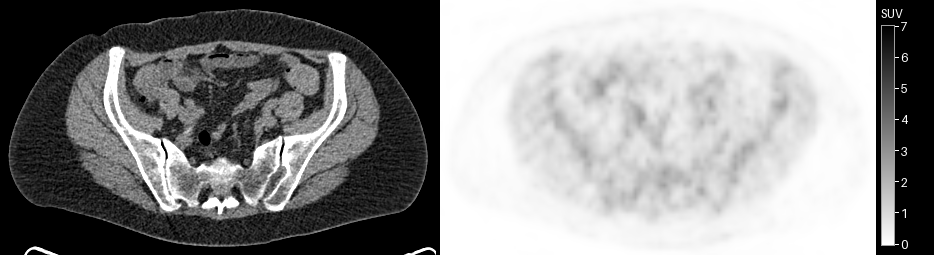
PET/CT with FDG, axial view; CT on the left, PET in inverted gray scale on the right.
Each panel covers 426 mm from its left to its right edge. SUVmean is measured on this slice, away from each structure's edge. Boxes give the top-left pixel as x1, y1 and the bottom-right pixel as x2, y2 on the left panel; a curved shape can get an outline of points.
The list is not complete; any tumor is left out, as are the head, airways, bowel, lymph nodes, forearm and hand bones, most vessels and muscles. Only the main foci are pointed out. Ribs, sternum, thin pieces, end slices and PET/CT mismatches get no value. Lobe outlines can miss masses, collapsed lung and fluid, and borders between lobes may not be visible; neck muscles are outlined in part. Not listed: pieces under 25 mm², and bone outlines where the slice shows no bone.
Pelvis.
Structures:
Left iliac artery: x1=268 y1=100 x2=276 y2=107
Right iliac artery: x1=180 y1=102 x2=191 y2=108
Left iliac vein: x1=259 y1=114 x2=276 y2=127
Right iliac vein: x1=178 y1=108 x2=192 y2=121
Left paraspinal muscles: x1=231 y1=208 x2=251 y2=217
Right paraspinal muscles: x1=191 y1=206 x2=214 y2=217
Left gluteus maximus: x1=294 y1=168 x2=347 y2=204; mean SUV 0.7
Right gluteus maximus: outline 81,152 96,155 127,172 153,200 154,207 143,207 95,179 78,160; mean SUV 0.8
Left gluteus medius: outline 357,75 367,83 376,104 373,137 361,151 305,176 315,154 354,119 357,111 354,77; mean SUV 0.9
Right gluteus medius: outline 80,75 87,75 88,108 97,122 130,152 136,164 134,170 83,147 69,134 66,109 72,86; mean SUV 0.9
Left gluteus minimus: x1=340 y1=84 x2=353 y2=123
Right gluteus minimus: x1=88 y1=61 x2=113 y2=130; mean SUV 1.0
Left iliopsoas muscle: x1=274 y1=69 x2=334 y2=131; mean SUV 0.9
Right iliacus muscle: x1=117 y1=81 x2=159 y2=131; mean SUV 0.9
Right psoas muscle: x1=158 y1=91 x2=179 y2=116; mean SUV 1.1
Left iliac bone: outline 331,52 339,52 345,57 344,114 308,158 287,202 280,210 269,210 265,198 277,187 285,170 281,165 285,138 316,131 326,122 334,107 335,80 328,56; mean SUV 1.5
Right iliac bone: outline 112,48 123,49 116,83 120,111 137,131 160,141 165,154 168,190 176,205 173,210 161,207 144,180 131,149 104,107 104,86; mean SUV 1.6
Sacrum: x1=165 y1=140 x2=280 y2=213; mean SUV 1.4